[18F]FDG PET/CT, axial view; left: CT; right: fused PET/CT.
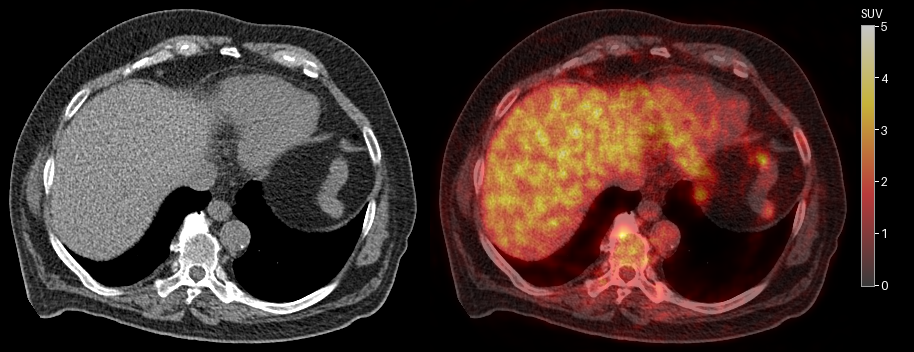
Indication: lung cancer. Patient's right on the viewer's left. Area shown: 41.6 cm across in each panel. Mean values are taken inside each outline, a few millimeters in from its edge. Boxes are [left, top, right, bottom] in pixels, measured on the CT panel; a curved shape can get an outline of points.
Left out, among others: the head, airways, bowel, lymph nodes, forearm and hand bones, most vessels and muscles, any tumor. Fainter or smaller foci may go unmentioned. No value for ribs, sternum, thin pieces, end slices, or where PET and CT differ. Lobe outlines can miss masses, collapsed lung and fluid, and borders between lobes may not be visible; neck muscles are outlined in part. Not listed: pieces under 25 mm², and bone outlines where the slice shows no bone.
Lower chest and upper abdomen.
Outlined structures:
- Liver: [51, 82, 207, 260]; mean SUV 2.7
- Lower lobe of the left lung: [233, 182, 366, 301]; mean SUV 0.2, well below the liver
- Lower lobe of the right lung: outline 179,188 190,188 199,193 207,191 209,200 201,209 184,214 167,241 166,257 149,274 129,284 101,283 71,254 94,262 112,261 123,255 142,240 168,196; mean SUV 0.5, well below the liver
- Heart muscle: [238, 94, 320, 172]; mean SUV 1.9, below the liver
- Left ventricle: [302, 105, 309, 112]
- Right ventricle: [214, 76, 300, 130]; mean SUV 1.5, below the liver
- Aorta: [221, 219, 250, 250]; mean SUV 1.7, below the liver
- IVC: [179, 159, 217, 190]; mean SUV 1.7, below the liver
- Left paraspinal muscles: [196, 293, 246, 320]; mean SUV 1.0
- Right paraspinal muscles: [137, 290, 184, 314]; mean SUV 1.0
- Sternum: [223, 48, 237, 56]
- Vertebrae (parts of two levels): [157, 213, 230, 301] and [187, 288, 200, 300]; mean SUV 2.3
- Right ribs: [65, 90, 86, 118] and [44, 159, 53, 193] and outline 51,238 60,242 67,254 94,282 121,294 99,294 85,286 57,254 and [173, 262, 177, 270]
- Left ribs: [364, 128, 380, 163] and [362, 202, 374, 237] and outline 219,266 224,277 245,296 270,304 289,304 322,288 334,286 320,300 281,314 233,299 224,281 216,274